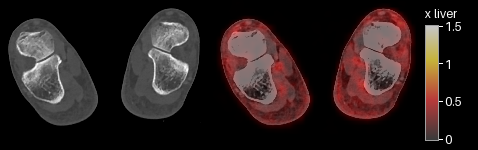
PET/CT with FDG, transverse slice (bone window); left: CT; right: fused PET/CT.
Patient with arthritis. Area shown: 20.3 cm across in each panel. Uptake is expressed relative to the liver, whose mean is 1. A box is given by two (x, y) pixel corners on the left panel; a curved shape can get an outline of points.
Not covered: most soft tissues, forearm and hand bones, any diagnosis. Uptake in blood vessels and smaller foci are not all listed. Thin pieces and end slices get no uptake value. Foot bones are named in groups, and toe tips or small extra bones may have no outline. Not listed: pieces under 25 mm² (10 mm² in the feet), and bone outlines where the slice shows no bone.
The slice passes through the ankles or feet.
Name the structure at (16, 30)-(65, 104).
Right tarsal bones, mean uptake 0.1 times the liver's.
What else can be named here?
Left tarsal bones: (148, 22)-(189, 95); mean uptake 0.1 times the liver's